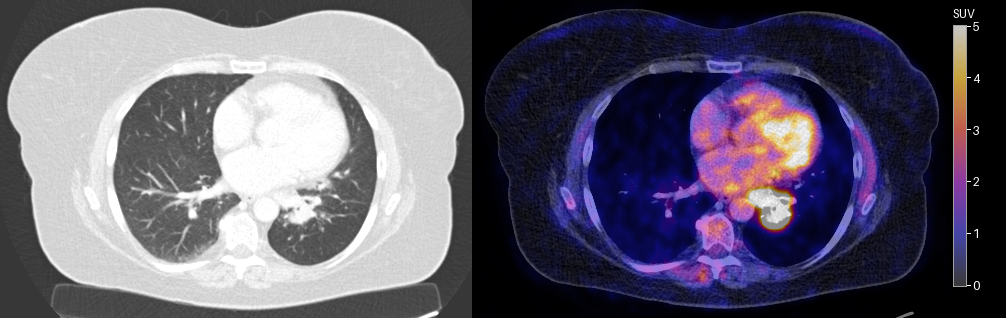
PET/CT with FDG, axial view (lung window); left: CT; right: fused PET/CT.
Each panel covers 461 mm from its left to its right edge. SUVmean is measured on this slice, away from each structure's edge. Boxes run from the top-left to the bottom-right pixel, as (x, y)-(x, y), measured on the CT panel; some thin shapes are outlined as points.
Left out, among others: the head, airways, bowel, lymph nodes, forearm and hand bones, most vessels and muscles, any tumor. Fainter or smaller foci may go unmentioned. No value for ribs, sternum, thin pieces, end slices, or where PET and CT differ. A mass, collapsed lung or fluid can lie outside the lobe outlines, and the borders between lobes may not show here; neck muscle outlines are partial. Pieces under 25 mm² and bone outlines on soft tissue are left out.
The slice passes through the chest.
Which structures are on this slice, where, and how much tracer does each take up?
Left lower lobe, (267, 188)-(369, 265), SUVmean 0.5. Right lower lobe (113, 151)-(240, 262): SUVmean 0.8. Right middle lobe (116, 74)-(251, 162): SUVmean 0.4. Left upper lobe, (304, 79)-(376, 204), SUVmean 0.7. Myocardium, outline (321, 105) (336, 109) (342, 116) (345, 142) (331, 167) (322, 173) (307, 175) (301, 166) (319, 159) (332, 144) (332, 122) (320, 118) (303, 131) (293, 131) (284, 120), SUVmean 3.9. Left atrium (226, 145)-(300, 191): SUVmean 2.5. Right atrium (213, 96)-(254, 148): SUVmean 1.9. The left ventricle is at (276, 119)-(332, 165), SUVmean 4.0. Right ventricle, (249, 82)-(322, 119), SUVmean 2.5. The aorta is at (253, 197)-(277, 221) and (255, 119)-(277, 141), SUVmean 2.4. The left deep back muscles are at (246, 268)-(286, 284), SUVmean 1.0. The right deep back muscles are at (198, 265)-(234, 282), SUVmean 2.1. Left scapula: (386, 194)-(398, 214). The right scapula is at (85, 188)-(98, 208). Sternum: (229, 60)-(266, 72). The vertebrae (parts of two levels) are at (221, 214)-(257, 250) and (221, 256)-(266, 267) and (236, 268)-(245, 278), SUVmean 2.3. Right ribs: (161, 65)-(180, 75) and (116, 97)-(134, 119) and (107, 139)-(115, 165) and (109, 189)-(125, 232) and (158, 261)-(207, 270). The left ribs are at (318, 68)-(343, 84) and (364, 108)-(377, 128) and (378, 154)-(385, 178) and outline (375, 206) (376, 215) (362, 241) (345, 258) (327, 267) (344, 255) (353, 240) (357, 238) (369, 212).
There is a focus of increased uptake in the left lung field, in or next to the left lower lobe (peak above SUV 5, the top of the scale), at (273, 188)-(314, 228).